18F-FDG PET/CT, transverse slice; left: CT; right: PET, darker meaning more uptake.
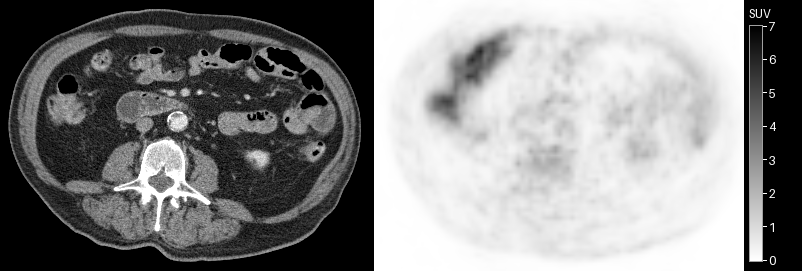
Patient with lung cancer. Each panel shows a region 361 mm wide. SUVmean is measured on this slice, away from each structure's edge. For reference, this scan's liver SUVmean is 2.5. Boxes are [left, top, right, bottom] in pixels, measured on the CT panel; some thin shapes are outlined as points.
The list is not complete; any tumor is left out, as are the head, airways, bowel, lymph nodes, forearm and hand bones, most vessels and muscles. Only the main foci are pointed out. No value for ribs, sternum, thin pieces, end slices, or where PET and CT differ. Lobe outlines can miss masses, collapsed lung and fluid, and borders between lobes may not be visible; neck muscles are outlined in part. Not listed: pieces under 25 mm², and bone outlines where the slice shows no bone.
The slice passes through the abdomen.
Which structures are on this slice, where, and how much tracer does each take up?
On this slice:
Left kidney: [246, 149, 268, 168]
Aorta: [168, 112, 187, 130]; SUVmean about 1.0, below the liver
Inferior vena cava: [135, 117, 153, 131]
Left deep back muscles: [165, 202, 233, 244]; SUVmean about 0.7
Right deep back muscles: [86, 194, 153, 236]; SUVmean about 0.6
Left psoas: [192, 151, 216, 193]; SUVmean about 0.8
Right psoas: [105, 143, 136, 181]; SUVmean about 0.5
Vertebrae (parts of two levels): outline 162,140 170,140 181,149 185,182 207,199 208,204 190,194 166,194 159,209 159,228 155,230 157,197 150,191 143,196 136,188 114,188 136,180 142,170 146,148 and [171, 199, 176, 205]; SUVmean about 1.6
Further areas of uptake in the abdomen or pelvis: [90, 41, 123, 81] and [62, 96, 80, 110]; highest among them: peak SUV 6.0 in this picture.